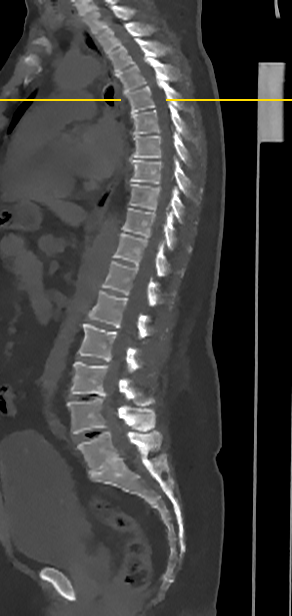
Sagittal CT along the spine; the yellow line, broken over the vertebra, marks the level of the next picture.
Level: T5.
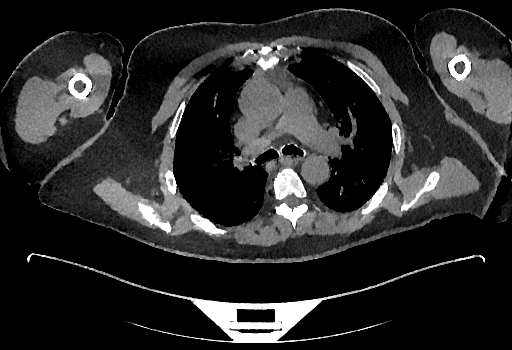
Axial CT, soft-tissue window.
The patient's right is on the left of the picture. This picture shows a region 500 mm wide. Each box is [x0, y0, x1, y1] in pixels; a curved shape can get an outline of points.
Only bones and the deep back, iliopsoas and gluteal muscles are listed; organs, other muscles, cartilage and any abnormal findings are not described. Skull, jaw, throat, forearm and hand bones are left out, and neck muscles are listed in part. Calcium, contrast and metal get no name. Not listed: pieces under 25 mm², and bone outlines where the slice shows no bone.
T5 vertebra at [273, 170, 306, 200] and [276, 205, 307, 227]. Left 3rd rib: [346, 62, 379, 92]. Left 4th rib at [392, 122, 400, 152]. Left 5th rib at [365, 182, 388, 213]. The right 3rd rib is at [171, 97, 185, 135]. Right 4th rib: [166, 170, 174, 192]. Right 5th rib: [189, 214, 220, 232]. The sternum is at [254, 48, 279, 67]. Left humerus at [450, 53, 470, 78]. Right humerus: [67, 72, 91, 98]. Left scapula at [402, 173, 440, 209]. Right scapula: [140, 204, 169, 230]. Left deep back muscles at [298, 213, 328, 232]. Right deep back muscles: [260, 217, 290, 236].